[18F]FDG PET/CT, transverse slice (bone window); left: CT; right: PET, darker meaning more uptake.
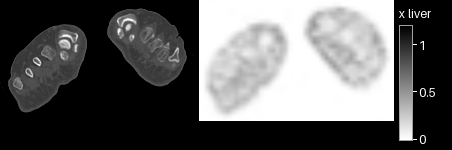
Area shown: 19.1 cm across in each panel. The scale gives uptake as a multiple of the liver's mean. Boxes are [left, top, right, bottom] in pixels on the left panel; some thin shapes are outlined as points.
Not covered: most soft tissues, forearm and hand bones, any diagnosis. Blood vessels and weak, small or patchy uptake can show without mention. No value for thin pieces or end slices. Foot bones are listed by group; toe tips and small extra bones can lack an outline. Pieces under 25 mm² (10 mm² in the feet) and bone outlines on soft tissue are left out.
Ankle or foot level.
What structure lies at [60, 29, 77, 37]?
Right toe bones.
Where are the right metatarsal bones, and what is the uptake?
Outline 60,35 77,38 76,53 70,53 65,60 59,54 51,59 43,57 42,63 34,67 33,76 27,76 24,72 32,65 32,60 39,57 46,46 56,49 and [14, 78, 22, 89]; mean uptake 0.1 times the liver's.
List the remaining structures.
Left toe bones: [118, 14, 135, 20] and [172, 46, 178, 60] and [166, 41, 169, 46]
Left metatarsal bones: outline 147,26 151,26 155,36 160,37 168,47 168,56 177,61 174,66 168,57 161,59 159,49 153,50 150,43 140,36 and [116, 18, 137, 40]; mean uptake 0.1 times the liver's